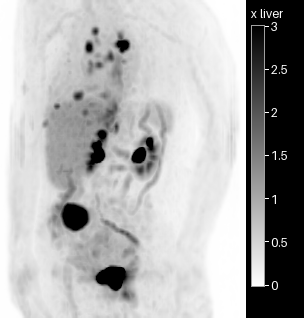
MIP of an FDG PET scan, seen from 45° left of the front (left anterior oblique), from the shoulders to the upper thighs; darker means more uptake.
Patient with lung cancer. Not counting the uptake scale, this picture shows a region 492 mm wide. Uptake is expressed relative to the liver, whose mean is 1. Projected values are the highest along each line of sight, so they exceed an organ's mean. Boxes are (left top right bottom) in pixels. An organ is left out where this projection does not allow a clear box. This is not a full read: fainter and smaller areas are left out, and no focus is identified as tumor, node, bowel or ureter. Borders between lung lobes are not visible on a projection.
The liver is at (41 99 111 198), around 1.1 on the scale as projected. Right kidney, (78 127 112 180), peak above the display maximum of 3 x liver. Left kidney, (121 132 163 188), peak above the display maximum of 3 x liver. Bladder (87 264 129 290): peak above the display maximum of 3 x liver.
An area of increased uptake lies over the right iliopsoas muscle, covering (60 202 89 230); peak above the display maximum of 3 x liver. Focal uptake in the chest, right of the midline, at (113 32 130 53): peak above the display maximum of 3 x liver. Focal uptake in the chest, right of the midline, at (84 39 95 53): peak above the display maximum of 3 x liver. A focus of increased uptake lies in the chest, near the midline, at (91 27 99 35); up to 2.7 x liver. Focal uptake in the chest, right of the midline, at (72 92 83 100): up to 2.7 x liver. Focal uptake in the chest, near the midline, at (103 49 114 63): up to 2.4 x liver.
Further areas of uptake project over the abdomen or pelvis at (125 269 129 280); up to 2.8 x liver.